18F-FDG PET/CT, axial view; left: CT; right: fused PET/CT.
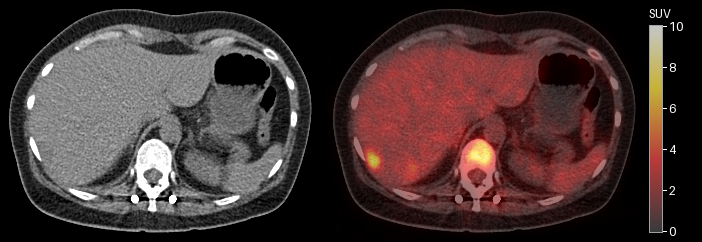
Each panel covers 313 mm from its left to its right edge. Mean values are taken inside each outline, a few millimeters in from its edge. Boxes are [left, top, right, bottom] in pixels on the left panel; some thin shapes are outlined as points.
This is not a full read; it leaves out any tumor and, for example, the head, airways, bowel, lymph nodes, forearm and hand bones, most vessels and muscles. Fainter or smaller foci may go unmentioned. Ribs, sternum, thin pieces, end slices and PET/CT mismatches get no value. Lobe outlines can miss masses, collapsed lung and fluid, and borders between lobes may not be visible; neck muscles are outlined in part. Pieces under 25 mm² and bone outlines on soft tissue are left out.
Abdomen.
[{"structure": "left adrenal gland", "location": "[185, 130, 194, 143]"}, {"structure": "right adrenal gland", "location": "[129, 124, 143, 150]"}, {"structure": "left kidney", "location": "[184, 150, 221, 184]"}, {"structure": "liver", "location": "[32, 44, 217, 184]", "uptake": "SUVmean 2.4"}, {"structure": "pancreas", "location": "[236, 145, 249, 158]"}, {"structure": "spleen", "location": "[224, 145, 281, 190]", "uptake": "SUVmean 2.5"}, {"structure": "stomach", "location": "[209, 50, 271, 139]", "uptake": "SUVmean 0.6"}, {"structure": "aorta", "location": "[159, 122, 180, 141]", "uptake": "SUVmean 1.9"}, {"structure": "inferior vena cava", "location": "[142, 113, 152, 119]"}, {"structure": "left deep back muscles", "location": "[159, 196, 209, 215]", "uptake": "SUVmean 1.4"}, {"structure": "right deep back muscles", "location": "[101, 188, 144, 212]", "uptake": "SUVmean 1.1"}, {"structure": "vertebrae (parts of two levels)", "location": "[135, 139, 171, 184] and [139, 184, 164, 210]", "uptake": "overlapped by the focus"}, {"structure": "right ribs", "location": "[42, 64, 52, 73] and [28, 94, 34, 107] and [30, 137, 40, 159] and [68, 188, 94, 198]"}, {"structure": "left ribs", "location": "[264, 48, 277, 58] and [287, 77, 292, 87] and [292, 111, 295, 124] and [270, 159, 281, 175] and [215, 196, 238, 204]"}]
A focus of increased uptake lies over the spine, at [141, 139, 168, 167]; peak SUV 8.0 in this picture.
Further areas of uptake in the abdomen or pelvis: [42, 150, 56, 168] and [86, 164, 91, 171]; highest among them: peak SUV 7.9 in this picture.